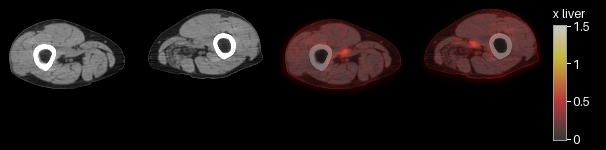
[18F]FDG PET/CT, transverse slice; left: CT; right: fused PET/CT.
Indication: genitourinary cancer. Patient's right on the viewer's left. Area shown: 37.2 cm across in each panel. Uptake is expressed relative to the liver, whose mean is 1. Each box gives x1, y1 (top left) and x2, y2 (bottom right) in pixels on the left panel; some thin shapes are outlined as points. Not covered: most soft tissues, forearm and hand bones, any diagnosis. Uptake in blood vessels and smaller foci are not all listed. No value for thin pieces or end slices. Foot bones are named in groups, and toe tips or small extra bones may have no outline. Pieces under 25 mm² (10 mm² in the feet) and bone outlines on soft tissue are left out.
Thighs.
Left femur x1=213 y1=33 x2=235 y2=59: mean uptake 0.1 times the liver's. Right femur x1=33 y1=44 x2=55 y2=70: mean uptake 0.1 times the liver's.